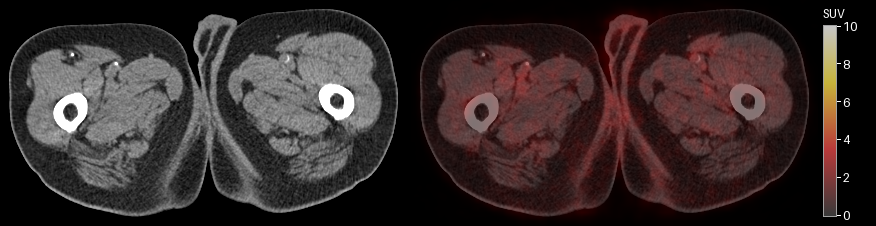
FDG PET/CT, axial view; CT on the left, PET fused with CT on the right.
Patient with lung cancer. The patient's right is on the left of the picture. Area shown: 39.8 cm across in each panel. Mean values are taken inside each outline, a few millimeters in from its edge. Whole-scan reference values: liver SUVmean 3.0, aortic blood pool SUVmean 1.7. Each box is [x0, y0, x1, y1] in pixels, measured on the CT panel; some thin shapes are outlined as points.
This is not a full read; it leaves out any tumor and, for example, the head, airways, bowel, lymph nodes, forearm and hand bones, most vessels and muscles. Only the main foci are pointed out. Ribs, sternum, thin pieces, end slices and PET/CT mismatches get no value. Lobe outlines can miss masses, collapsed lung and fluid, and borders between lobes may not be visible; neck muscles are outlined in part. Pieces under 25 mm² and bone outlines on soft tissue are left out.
Upper thighs.
Outlined structures:
Left gluteus maximus: [299, 139, 343, 174]; mean SUV 0.7
Right gluteus maximus: [78, 156, 126, 185]; mean SUV 0.8
Left femur: [319, 83, 354, 119]; mean SUV 0.7
Right femur: [53, 92, 87, 131]; mean SUV 0.7